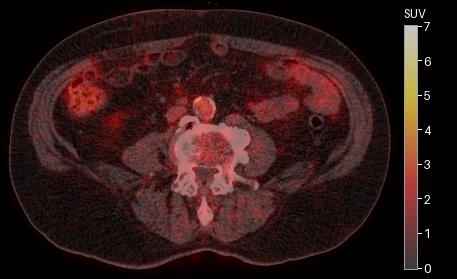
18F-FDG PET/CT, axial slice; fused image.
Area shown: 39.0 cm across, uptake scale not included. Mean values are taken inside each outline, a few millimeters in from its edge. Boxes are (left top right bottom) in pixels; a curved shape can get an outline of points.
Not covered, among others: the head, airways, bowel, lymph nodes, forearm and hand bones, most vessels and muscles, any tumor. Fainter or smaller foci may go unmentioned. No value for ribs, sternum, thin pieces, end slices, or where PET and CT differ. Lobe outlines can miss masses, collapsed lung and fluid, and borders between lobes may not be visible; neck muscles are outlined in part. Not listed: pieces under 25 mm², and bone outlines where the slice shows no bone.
The slice passes through the abdomen.
[{"structure": "aorta", "location": "(193 96 215 117)", "uptake": "mean SUV 2.5"}, {"structure": "IVC", "location": "(165 105 186 121)"}, {"structure": "left paraspinal muscles", "location": "(215 190 271 238)", "uptake": "mean SUV 0.9"}, {"structure": "right paraspinal muscles", "location": "(135 190 195 240)", "uptake": "mean SUV 0.8"}, {"structure": "left psoas muscle", "location": "(247 128 274 173)", "uptake": "mean SUV 0.9"}, {"structure": "right psoas muscle", "location": "(125 133 164 172)", "uptake": "mean SUV 0.8"}, {"structure": "vertebrae (parts of two levels)", "location": "(172 122 257 190) and (181 181 197 195) and (212 182 224 193) and (198 199 212 224)", "uptake": "mean SUV 1.7"}]